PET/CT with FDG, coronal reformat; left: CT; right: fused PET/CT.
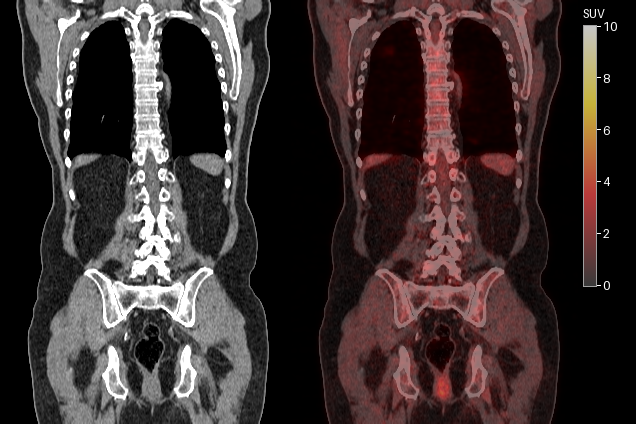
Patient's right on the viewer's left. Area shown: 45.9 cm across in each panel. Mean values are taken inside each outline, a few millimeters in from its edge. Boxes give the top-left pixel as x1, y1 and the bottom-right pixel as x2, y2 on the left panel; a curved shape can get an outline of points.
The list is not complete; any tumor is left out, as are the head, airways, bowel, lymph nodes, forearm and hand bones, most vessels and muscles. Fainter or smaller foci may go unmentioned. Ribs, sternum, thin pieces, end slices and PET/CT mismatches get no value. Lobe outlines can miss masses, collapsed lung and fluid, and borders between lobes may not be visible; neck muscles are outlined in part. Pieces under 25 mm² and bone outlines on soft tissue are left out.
The plane lies in the back part of the trunk.
Liver x1=75 y1=156 x2=96 y2=166: SUVmean about 2.2. The left lower lobe is at x1=162 y1=53 x2=224 y2=157, SUVmean about 0.5. Right lower lobe, x1=68 y1=58 x2=131 y2=160, SUVmean about 0.5. Left upper lobe x1=161 y1=21 x2=213 y2=59: SUVmean about 0.4. Right upper lobe x1=79 y1=23 x2=129 y2=68: SUVmean about 0.6. Spleen, x1=190 y1=154 x2=223 y2=173, SUVmean about 2.0. The aorta is at x1=162 y1=73 x2=171 y2=102. Left deep back muscles at x1=151 y1=0 x2=164 y2=8. The right deep back muscles are at x1=119 y1=0 x2=137 y2=10 and x1=127 y1=235 x2=135 y2=243 and x1=126 y1=255 x2=129 y2=260, SUVmean about 1.2. Left gluteus maximus, x1=215 y1=315 x2=249 y2=423, SUVmean about 0.9. Right gluteus maximus, outline 58,311 62,311 61,327 67,338 64,353 64,374 67,375 76,392 76,399 87,407 90,413 90,423 66,423 63,403 52,384 49,355 51,354 51,338 55,329 54,321, SUVmean about 1.0. Left gluteus medius, x1=197 y1=276 x2=232 y2=342, SUVmean about 1.1. Right gluteus medius, x1=62 y1=274 x2=100 y2=350, SUVmean about 1.1. Left ilium, outline 202,266 210,268 212,273 199,283 194,298 193,324 185,325 175,320 175,317 180,307 180,300 185,292 186,281, SUVmean about 1.7. The left hip bone is at x1=173 y1=345 x2=195 y2=397, SUVmean about 1.4. The right ilium is at outline 88,268 95,268 111,281 111,290 118,306 118,312 123,317 117,324 109,327 105,325 102,295 96,283 84,273, SUVmean about 1.6. Right hip bone, x1=102 y1=345 x2=126 y2=399, SUVmean about 1.3. The sacrum is at x1=112 y1=281 x2=182 y2=318, SUVmean about 1.3. The right clavicle is at x1=71 y1=0 x2=81 y2=3. The left humerus is at x1=222 y1=0 x2=240 y2=7. Left scapula, outline 200,0 221,0 225,6 234,8 232,22 240,58 240,78 235,98 230,98 229,95 233,80 233,64 222,24 212,14 200,7, SUVmean about 1.2. The right scapula is at outline 77,9 78,18 65,28 59,41 57,80 61,104 57,104 57,47 60,37 57,23 58,17 61,15 65,19 70,19, SUVmean about 1.0. Vertebrae (parts of 17 levels) x1=136 y1=4 x2=153 y2=14 and x1=121 y1=8 x2=139 y2=25 and x1=149 y1=9 x2=167 y2=25 and x1=132 y1=24 x2=140 y2=42 and x1=147 y1=26 x2=153 y2=42 and x1=133 y1=43 x2=155 y2=57 and x1=135 y1=58 x2=155 y2=72 and x1=135 y1=73 x2=157 y2=87 and x1=136 y1=88 x2=157 y2=102 and x1=135 y1=103 x2=158 y2=117 and x1=136 y1=118 x2=160 y2=132 and x1=136 y1=133 x2=162 y2=149 and x1=154 y1=148 x2=162 y2=162 and x1=136 y1=150 x2=144 y2=164 and x1=158 y1=169 x2=165 y2=179 and x1=136 y1=171 x2=144 y2=181 and x1=136 y1=186 x2=148 y2=202 and x1=159 y1=188 x2=168 y2=200 and outline 144,204 153,216 153,226 147,239 145,220 128,219 130,214 137,216 and x1=157 y1=204 x2=173 y2=234 and x1=138 y1=227 x2=144 y2=237 and x1=140 y1=227 x2=172 y2=256 and x1=174 y1=233 x2=179 y2=241 and x1=136 y1=248 x2=170 y2=273 and x1=135 y1=250 x2=139 y2=256 and x1=131 y1=261 x2=135 y2=277 and x1=164 y1=268 x2=170 y2=280: SUVmean about 2.1. Right ribs: x1=103 y1=9 x2=120 y2=18 and x1=125 y1=28 x2=129 y2=35 and x1=81 y1=32 x2=88 y2=40 and x1=130 y1=41 x2=133 y2=50 and x1=73 y1=49 x2=78 y2=57 and x1=131 y1=54 x2=133 y2=61 and x1=70 y1=62 x2=75 y2=70 and x1=67 y1=75 x2=72 y2=83 and x1=65 y1=90 x2=71 y2=100 and x1=65 y1=109 x2=70 y2=119 and x1=63 y1=129 x2=68 y2=140 and x1=132 y1=152 x2=135 y2=160 and x1=65 y1=156 x2=70 y2=166 and x1=130 y1=176 x2=136 y2=183 and x1=69 y1=189 x2=74 y2=200. Left ribs at x1=169 y1=11 x2=191 y2=18 and x1=157 y1=28 x2=160 y2=33 and x1=201 y1=28 x2=208 y2=35 and x1=154 y1=41 x2=158 y2=50 and x1=211 y1=41 x2=217 y2=50 and x1=156 y1=53 x2=157 y2=61 and x1=215 y1=54 x2=220 y2=63 and x1=218 y1=68 x2=224 y2=78 and x1=221 y1=83 x2=226 y2=93 and x1=223 y1=101 x2=226 y2=113 and x1=225 y1=124 x2=229 y2=134 and x1=225 y1=150 x2=229 y2=160 and x1=163 y1=150 x2=167 y2=160 and x1=166 y1=173 x2=173 y2=181 and x1=225 y1=178 x2=229 y2=187.
Further areas of uptake in the abdomen or pelvis: x1=148 y1=390 x2=151 y2=395; peak SUV 4.4 in this picture.